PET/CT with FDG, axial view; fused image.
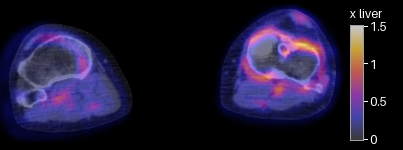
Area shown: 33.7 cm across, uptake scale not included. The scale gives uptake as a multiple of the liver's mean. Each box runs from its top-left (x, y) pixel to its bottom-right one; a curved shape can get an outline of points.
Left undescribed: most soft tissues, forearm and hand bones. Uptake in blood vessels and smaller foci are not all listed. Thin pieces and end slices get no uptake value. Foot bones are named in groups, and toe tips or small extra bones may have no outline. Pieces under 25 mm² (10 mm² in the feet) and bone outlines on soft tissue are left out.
Knee region.
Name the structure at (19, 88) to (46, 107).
Right fibula, mean uptake 0.2 times the liver's.
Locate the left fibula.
At (303, 79) to (321, 91).
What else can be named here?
Right tibia: (19, 35) to (91, 89); mean uptake 0.2 times the liver's
Left tibia: (247, 29) to (319, 84); mean uptake 0.1 times the liver's outside the focus
A focus of increased uptake lies at the edge of the left tibia, at (292, 40) to (319, 53); peak uptake 1.3 times the liver's mean. Focal uptake in the left knee region, next to the left tibia, at (255, 75) to (270, 80): peak uptake 1.0 times the liver's mean. A blood vessel, other physiologic uptake, inflammation or a lesion can look like this.